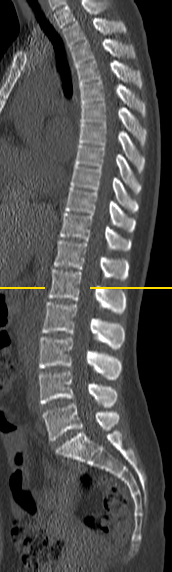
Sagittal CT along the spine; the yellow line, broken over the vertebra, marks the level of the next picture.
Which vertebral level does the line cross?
The line runs through the body of L1.
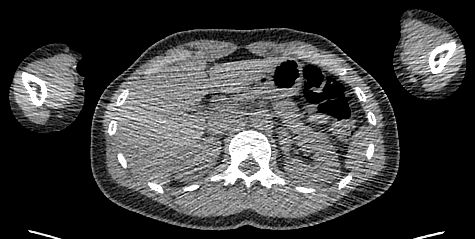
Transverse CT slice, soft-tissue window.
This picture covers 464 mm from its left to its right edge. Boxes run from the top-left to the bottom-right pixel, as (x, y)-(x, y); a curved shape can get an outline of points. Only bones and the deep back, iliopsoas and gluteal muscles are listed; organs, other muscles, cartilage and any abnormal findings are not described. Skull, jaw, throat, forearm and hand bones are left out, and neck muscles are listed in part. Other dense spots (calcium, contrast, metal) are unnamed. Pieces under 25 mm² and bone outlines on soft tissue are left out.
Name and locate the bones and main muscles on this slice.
L1: (212, 130)-(283, 186). The left rib 8 is at (356, 87)-(365, 100). The left rib 9 is at (369, 112)-(375, 123). The left rib 10 is at (367, 144)-(372, 157). Left rib 11 at (339, 175)-(351, 188). Left rib 12: (296, 187)-(314, 191). Right rib 8: (118, 90)-(127, 105). Right rib 9 at (108, 121)-(115, 134). Right rib 10: (118, 154)-(126, 166). Right rib 11: (148, 183)-(161, 193). Right rib 12 at (184, 186)-(198, 190). Left humerus: (428, 42)-(455, 73). Right humerus at (22, 72)-(46, 105). The left paraspinal muscles are at (253, 186)-(317, 216). Right paraspinal muscles: (176, 186)-(244, 213).